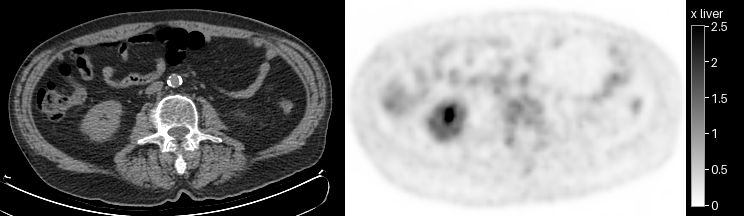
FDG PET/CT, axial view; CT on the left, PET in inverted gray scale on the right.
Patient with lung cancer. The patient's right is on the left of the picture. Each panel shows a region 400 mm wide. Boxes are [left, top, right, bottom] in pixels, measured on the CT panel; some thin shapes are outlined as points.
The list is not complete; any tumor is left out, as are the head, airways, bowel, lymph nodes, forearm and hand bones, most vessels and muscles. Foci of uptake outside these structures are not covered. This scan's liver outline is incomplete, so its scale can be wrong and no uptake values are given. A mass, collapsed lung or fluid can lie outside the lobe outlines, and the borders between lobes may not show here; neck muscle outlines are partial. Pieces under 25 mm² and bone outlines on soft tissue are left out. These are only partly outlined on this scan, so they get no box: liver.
Abdomen.
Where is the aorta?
At [167, 73, 181, 86].
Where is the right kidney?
At [81, 100, 121, 140].
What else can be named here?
Right psoas: [133, 110, 149, 138]
Right deep back muscles: [121, 149, 172, 186]
Left psoas: [201, 100, 221, 132]
Left deep back muscles: [187, 143, 241, 185]
Vertebrae (parts of two levels): outline 176,95 185,97 194,105 198,131 219,138 220,141 202,139 196,148 186,137 190,129 179,125 166,131 172,139 166,143 164,151 155,142 138,142 158,131 154,117 158,105 166,97 and [167, 142, 175, 150] and [184, 142, 192, 149] and [175, 156, 185, 173]
Inferior vena cava: [146, 81, 162, 93]